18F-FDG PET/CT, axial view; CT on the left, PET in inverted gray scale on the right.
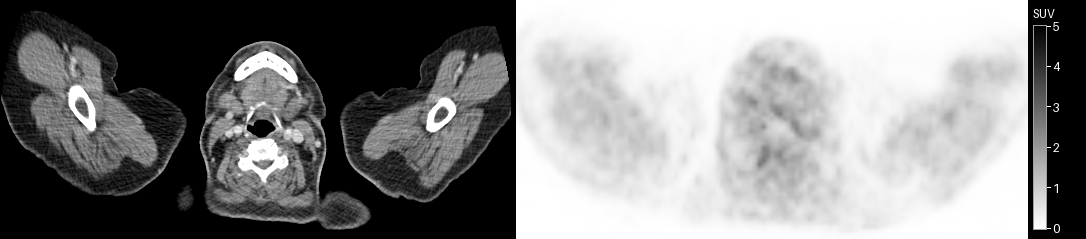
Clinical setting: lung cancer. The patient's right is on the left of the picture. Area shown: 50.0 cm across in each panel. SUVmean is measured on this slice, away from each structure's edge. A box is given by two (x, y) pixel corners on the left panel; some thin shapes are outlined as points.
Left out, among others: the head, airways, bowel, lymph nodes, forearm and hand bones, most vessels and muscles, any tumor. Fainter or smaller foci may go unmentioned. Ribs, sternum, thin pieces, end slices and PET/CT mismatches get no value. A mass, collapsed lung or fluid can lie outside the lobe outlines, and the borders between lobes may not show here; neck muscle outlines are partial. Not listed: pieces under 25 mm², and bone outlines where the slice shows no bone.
Level of the middle cervical spine.
Left deep back muscles (part) at (271, 175)-(285, 190). The left humerus is at (426, 97)-(455, 132), SUVmean about 1.2. Right humerus, (68, 86)-(96, 130), SUVmean about 1.2. Cervical vertebrae (parts of two levels) at (253, 139)-(272, 149) and outline (275, 143) (277, 156) (286, 156) (287, 164) (276, 167) (264, 181) (254, 170) (239, 167) (241, 157) (249, 158) (247, 148) (250, 145) (260, 156) (269, 153).